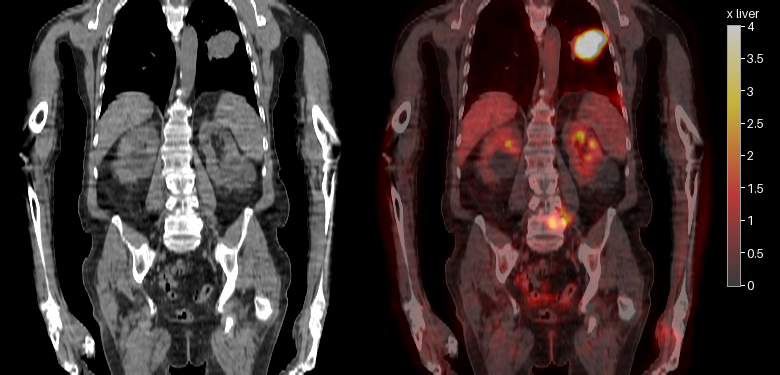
[18F]FDG PET/CT, coronal view; left: CT; right: fused PET/CT.
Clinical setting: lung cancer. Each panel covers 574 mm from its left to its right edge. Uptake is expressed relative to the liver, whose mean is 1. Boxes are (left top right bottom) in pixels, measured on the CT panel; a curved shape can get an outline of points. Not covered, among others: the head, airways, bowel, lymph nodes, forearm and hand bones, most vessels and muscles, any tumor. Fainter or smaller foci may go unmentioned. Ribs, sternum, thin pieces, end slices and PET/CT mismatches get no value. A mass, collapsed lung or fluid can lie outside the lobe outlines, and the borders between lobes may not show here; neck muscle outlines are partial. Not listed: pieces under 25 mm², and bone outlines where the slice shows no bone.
The plane lies in the back part of the trunk.
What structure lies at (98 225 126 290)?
Right gluteus medius, mean uptake 0.3 times the liver's.
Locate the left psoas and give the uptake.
At (193 153 214 221); mean uptake 0.3 times the liver's.
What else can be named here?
Left ribs: (225 0 236 11) and (185 6 187 15) and (239 22 245 36) and (246 44 250 55) and (251 62 255 74) and (255 81 258 96) and (260 106 264 121) and (263 137 267 149) and (262 166 265 174)
Right scapula: (89 0 103 27)
Left kidney: (199 122 240 183); mean uptake 1.0 times the liver's
Vertebrae (parts of 10 levels): (167 6 173 8) and (178 6 183 8) and (166 9 183 24) and (169 25 180 33) and (171 103 184 108) and (167 112 189 130) and (162 131 190 149) and (162 153 191 174) and (166 175 194 193) and (166 197 175 208) and (176 197 197 215) and (164 216 202 236); mean uptake 0.6 times the liver's away from the focus
Left lower lobe: (186 0 255 108); mean uptake 0.4 times the liver's outside the focus
Left femur: (255 297 271 321)
Right kidney: (115 125 157 183); mean uptake 0.7 times the liver's
Right lower lobe: (101 16 174 111); mean uptake 0.3 times the liver's
Right hip bone: (147 297 155 315)
Right iliacus: (126 228 143 246)
Right ilium: outline 114,216 118,216 120,219 123,233 131,246 136,247 137,250 143,244 145,247 149,265 141,283 135,280 132,271 132,253 127,244 121,240 120,231 112,221; mean uptake 0.6 times the liver's
Spleen: (215 94 261 158); mean uptake 0.8 times the liver's
Sacrum: (165 237 199 249) and (146 247 154 261); mean uptake 0.6 times the liver's
Left iliacus: (224 225 238 243)
Right humerus: (29 103 47 133); mean uptake 0.2 times the liver's
Left ischium: (225 316 231 333)
Right upper lobe: (110 0 162 46); mean uptake 0.2 times the liver's
Left ilium: outline 245,209 251,209 252,215 241,246 237,250 237,274 233,290 231,296 223,303 222,308 224,311 219,311 217,308 218,300 227,283 227,275 219,258 219,247 222,244 223,247 231,250 232,247 237,246 244,224; mean uptake 0.6 times the liver's
Left humerus: (312 106 335 161); mean uptake 0.3 times the liver's
Right gluteus maximus: (118 325 168 374) and (102 291 112 302) and (113 306 114 318); mean uptake 0.3 times the liver's
Left scapula: (250 0 265 24)
Right psoas: (147 156 162 211); mean uptake 0.3 times the liver's
Liver: (97 94 153 161); here 1.0 times the whole liver's mean
Right ribs: (115 0 126 11) and (162 6 164 11) and (106 25 111 36) and (103 47 107 55) and (101 62 105 74) and (100 84 103 96) and (96 106 100 118) and (94 134 96 146) and (94 169 96 177)
Left gluteus maximus: (213 325 256 374) and (273 284 277 293); mean uptake 0.3 times the liver's
Aorta: (179 25 196 93); mean uptake 0.7 times the liver's
Left gluteus medius: (242 219 276 293); mean uptake 0.2 times the liver's
On PET there is increased uptake at (210 131 220 143), (223 156 226 158) and (227 141 231 146), in or next to the left kidney (brightest of these: peak uptake 3.1 times the liver's mean). On PET there is increased uptake at (143 141 147 146), in or next to the right kidney (peak uptake 2.7 times the liver's mean).
An area of increased uptake lies in the left lung field, in or next to the left lower lobe, covering (210 28 245 61); peak above 4 times the liver's mean, the top of the scale. A focus of increased uptake lies in the pelvis, left of the midline, next to the spine and the left psoas, at (197 209 207 224); peak uptake 2.7 times the liver's mean. A focus of increased uptake lies in the spine, at (185 219 192 227); peak uptake 2.5 times the liver's mean. There is a focus of increased uptake at the edge of the left lower lobe (peak uptake 1.6 times the liver's mean), at (253 97 257 102). At the edge of a vertebra, degenerative change or muscle can take up FDG; infection, inflammation or a tumor can look the same.